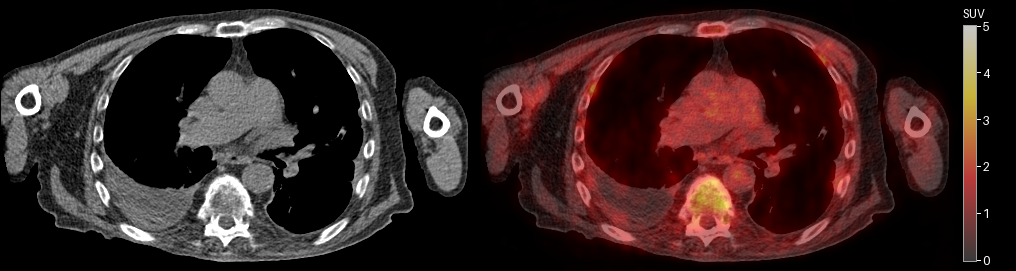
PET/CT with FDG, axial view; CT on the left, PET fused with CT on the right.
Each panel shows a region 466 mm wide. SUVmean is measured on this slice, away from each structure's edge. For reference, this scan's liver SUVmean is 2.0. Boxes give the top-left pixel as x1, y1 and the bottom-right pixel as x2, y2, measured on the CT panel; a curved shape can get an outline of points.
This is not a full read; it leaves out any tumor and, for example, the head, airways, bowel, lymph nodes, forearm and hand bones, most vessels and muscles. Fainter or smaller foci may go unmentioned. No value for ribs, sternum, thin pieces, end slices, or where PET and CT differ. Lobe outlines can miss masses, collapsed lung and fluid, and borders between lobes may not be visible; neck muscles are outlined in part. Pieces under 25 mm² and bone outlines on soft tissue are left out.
The slice passes through the chest.
| Structure | Location | Uptake |
|---|---|---|
| left lower lobe | x1=268 y1=154 x2=353 y2=232 | SUVmean 0.4, well below the liver |
| right lower lobe | x1=110 y1=153 x2=190 y2=186 and x1=179 y1=148 x2=214 y2=182 | SUVmean 0.7, well below the liver |
| left upper lobe | x1=244 y1=28 x2=362 y2=158 | SUVmean 0.5, well below the liver |
| right upper lobe | x1=104 y1=34 x2=230 y2=173 | SUVmean 0.4, well below the liver |
| aorta | x1=209 y1=71 x2=243 y2=106 and x1=241 y1=164 x2=274 y2=192 | SUVmean 1.5, below the liver |
| pulmonary artery | x1=184 y1=76 x2=277 y2=144 | SUVmean 1.6, below the liver |
| left deep back muscles | x1=231 y1=239 x2=273 y2=255 | SUVmean 0.8 |
| right deep back muscles | x1=183 y1=236 x2=220 y2=253 | SUVmean 0.9 |
| left humerus | x1=423 y1=106 x2=449 y2=136 | SUVmean 0.9 |
| right humerus | x1=15 y1=84 x2=40 y2=114 | SUVmean 0.7 |
| sternum | x1=216 y1=21 x2=249 y2=36 | - |
| vertebrae (parts of two levels) | x1=204 y1=176 x2=240 y2=210 and x1=204 y1=187 x2=254 y2=244 | SUVmean 2.3 |
| right ribs | x1=114 y1=57 x2=130 y2=76 and x1=98 y1=96 x2=108 y2=109 and x1=94 y1=127 x2=102 y2=141 and x1=92 y1=153 x2=102 y2=172 and x1=97 y1=182 x2=110 y2=206 and x1=121 y1=225 x2=154 y2=240 | - |
| left ribs | x1=315 y1=34 x2=333 y2=49 and x1=348 y1=67 x2=359 y2=83 and x1=361 y1=102 x2=371 y2=119 and x1=365 y1=140 x2=373 y2=158 and x1=357 y1=176 x2=368 y2=196 and x1=314 y1=219 x2=347 y2=244 | - |